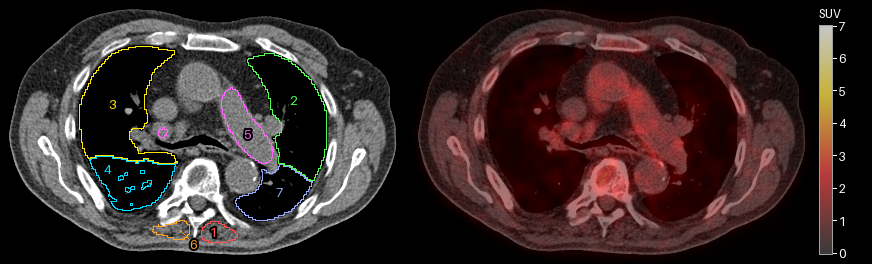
18F-FDG PET/CT, transverse slice; left: CT; right: fused PET/CT.
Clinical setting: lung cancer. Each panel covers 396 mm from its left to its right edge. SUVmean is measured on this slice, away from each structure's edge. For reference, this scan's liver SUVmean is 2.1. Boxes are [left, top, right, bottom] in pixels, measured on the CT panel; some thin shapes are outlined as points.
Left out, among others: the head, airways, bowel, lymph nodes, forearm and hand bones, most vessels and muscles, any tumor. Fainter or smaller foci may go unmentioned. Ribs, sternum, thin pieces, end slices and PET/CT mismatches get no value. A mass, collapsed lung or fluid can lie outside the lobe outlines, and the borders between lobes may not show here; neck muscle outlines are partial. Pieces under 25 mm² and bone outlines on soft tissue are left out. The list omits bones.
The slice passes through the chest.
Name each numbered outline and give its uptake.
1: left deep back muscles, SUVmean about 0.7
2: left upper lobe, SUVmean about 0.6, well below the liver
3: right upper lobe, SUVmean about 0.6, well below the liver
4: right lower lobe, SUVmean about 0.7, well below the liver
5: pulmonary artery, SUVmean about 1.6, below the liver
6: right deep back muscles, SUVmean about 0.8
7: left lower lobe, SUVmean about 0.8, well below the liver
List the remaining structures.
Aorta: [179, 63, 220, 102] and [225, 156, 257, 194]; SUVmean about 1.5, below the liver